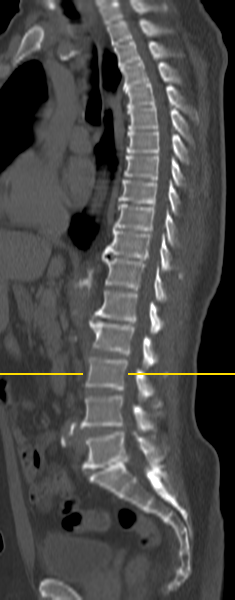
Sagittal CT along the spine; the yellow line, broken over the vertebra, marks the level of the next picture.
The slice is at L3.
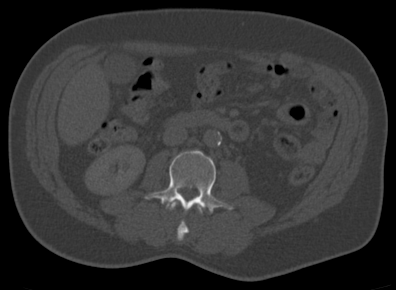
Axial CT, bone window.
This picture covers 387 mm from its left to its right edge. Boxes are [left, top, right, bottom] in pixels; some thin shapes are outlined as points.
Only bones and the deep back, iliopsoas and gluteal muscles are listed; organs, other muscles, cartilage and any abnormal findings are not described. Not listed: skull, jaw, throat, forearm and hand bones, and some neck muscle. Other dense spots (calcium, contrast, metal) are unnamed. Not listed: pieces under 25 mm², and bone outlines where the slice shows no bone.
Structures:
- Part of L2: [178, 222, 187, 237]
- L3 vertebra: [144, 151, 232, 213]
- Left deep back muscles: [190, 210, 249, 252]
- Right deep back muscles: [119, 202, 177, 243]
- Left psoas: [218, 160, 247, 198]
- Right psoas: [144, 152, 166, 188]